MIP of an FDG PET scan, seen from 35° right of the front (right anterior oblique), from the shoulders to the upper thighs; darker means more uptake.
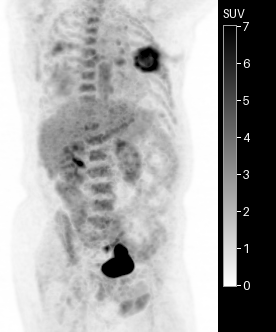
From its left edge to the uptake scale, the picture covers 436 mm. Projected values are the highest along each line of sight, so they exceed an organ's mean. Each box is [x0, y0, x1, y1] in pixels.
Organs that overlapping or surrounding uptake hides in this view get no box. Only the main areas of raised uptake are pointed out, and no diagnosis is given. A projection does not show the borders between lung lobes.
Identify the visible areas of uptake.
| Structure | Location | Uptake |
|---|---|---|
| liver | [35, 97, 143, 186] | projected value about SUV 2.8 |
| left kidney | [107, 133, 147, 188] | peak SUV 5.4 in this picture |
| right kidney | [52, 136, 92, 194] | peak over SUV 7, where the scale ends |
| urinary bladder | [99, 242, 135, 281] | peak over SUV 7, where the scale ends |
An area of increased uptake lies in the left lung field, in or next to the left upper lobe, covering [132, 44, 162, 72]; peak over SUV 7, where the scale ends. Focal uptake over the right upper lobe, at [54, 44, 63, 52]: peak SUV 4.6 in this picture. A focus of increased uptake lies in the chest, near the midline, at [91, 53, 100, 63]; peak SUV 4.6 in this picture. A focus of increased uptake lies in the chest, left of the midline, at [114, 58, 125, 65]; peak SUV 4.5 in this picture. Increased uptake over the left lower lobe covers [99, 63, 112, 91] (peak SUV 4.3 in this picture).
Further increased uptake at [102, 244, 110, 252] and [109, 238, 119, 248] (brightest of these: peak SUV 6.9 in this picture) lies outside the named organs, though on this projection it may overlap them.